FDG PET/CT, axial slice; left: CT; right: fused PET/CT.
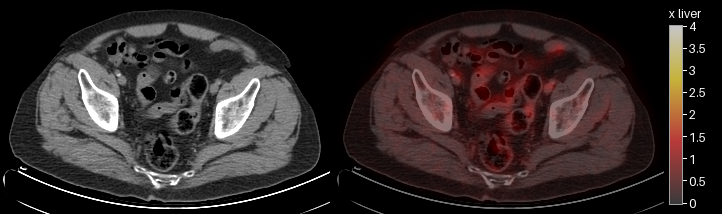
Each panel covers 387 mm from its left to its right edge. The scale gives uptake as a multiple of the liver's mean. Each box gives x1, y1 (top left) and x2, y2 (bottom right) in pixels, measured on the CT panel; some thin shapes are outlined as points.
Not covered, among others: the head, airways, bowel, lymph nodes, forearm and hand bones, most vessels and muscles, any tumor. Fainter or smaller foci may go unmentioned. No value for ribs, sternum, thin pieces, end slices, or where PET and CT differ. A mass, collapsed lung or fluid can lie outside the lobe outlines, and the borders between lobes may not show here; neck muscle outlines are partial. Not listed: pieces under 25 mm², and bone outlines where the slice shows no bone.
The slice passes through the pelvis.
Outlined structures:
Left external iliac artery: x1=215 y1=79 x2=220 y2=84
Right external iliac artery: x1=115 y1=70 x2=120 y2=76
Left external iliac vein: x1=209 y1=83 x2=218 y2=93
Right iliac vein: x1=118 y1=77 x2=126 y2=85
Left gluteus maximus: x1=192 y1=143 x2=289 y2=184; mean uptake 0.2 times the liver's
Right gluteus maximus: x1=42 y1=128 x2=136 y2=181; mean uptake 0.3 times the liver's
Left gluteus medius: x1=235 y1=87 x2=296 y2=148; mean uptake 0.3 times the liver's
Right gluteus medius: x1=39 y1=76 x2=73 y2=131; mean uptake 0.3 times the liver's
Left gluteus minimus: outline 269,83 275,86 275,90 268,112 251,132 238,136 254,111 262,88; mean uptake 0.3 times the liver's
Right gluteus minimus: outline 64,71 73,75 78,100 93,125 78,119 67,105 63,94; mean uptake 0.4 times the liver's
Left iliopsoas: x1=217 y1=66 x2=263 y2=100; mean uptake 0.3 times the liver's
Right iliopsoas: x1=75 y1=57 x2=117 y2=94; mean uptake 0.4 times the liver's
Left ilium: x1=215 y1=78 x2=259 y2=137; mean uptake 0.4 times the liver's
Right ilium: x1=78 y1=69 x2=117 y2=131; mean uptake 0.5 times the liver's
Coccyx or lowest sacrum: outline 137,166 160,175 180,176 189,171 192,171 193,174 182,176 174,184 169,181 158,181 159,185 156,187 145,173 135,170